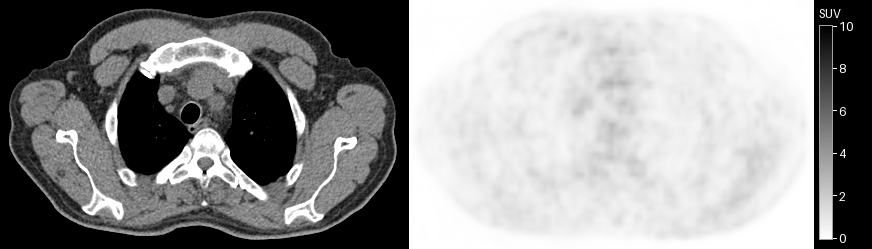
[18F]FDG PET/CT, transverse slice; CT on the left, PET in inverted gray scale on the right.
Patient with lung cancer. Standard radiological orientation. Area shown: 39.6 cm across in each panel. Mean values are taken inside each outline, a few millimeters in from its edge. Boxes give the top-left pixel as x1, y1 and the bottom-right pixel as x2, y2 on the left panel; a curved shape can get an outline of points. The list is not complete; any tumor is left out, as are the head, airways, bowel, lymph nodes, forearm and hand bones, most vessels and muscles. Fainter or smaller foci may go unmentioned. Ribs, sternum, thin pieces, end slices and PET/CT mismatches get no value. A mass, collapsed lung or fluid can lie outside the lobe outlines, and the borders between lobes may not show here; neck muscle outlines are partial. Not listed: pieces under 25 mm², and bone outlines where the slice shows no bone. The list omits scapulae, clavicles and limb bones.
Thoracic level.
Outlined structures:
- Left lower lobe: x1=239 y1=166 x2=273 y2=183
- Left upper lobe: x1=225 y1=69 x2=295 y2=177; SUVmean 0.6
- Right upper lobe: x1=117 y1=75 x2=185 y2=174; SUVmean 0.6
- Left deep back muscles: x1=208 y1=180 x2=241 y2=206; SUVmean 0.9
- Right deep back muscles: x1=163 y1=180 x2=198 y2=205; SUVmean 0.9
- Sternum: x1=175 y1=36 x2=230 y2=67
- Vertebrae (parts of two levels): x1=191 y1=129 x2=222 y2=151 and x1=170 y1=153 x2=201 y2=183 and x1=208 y1=155 x2=236 y2=186; SUVmean 1.7
- Right ribs: x1=140 y1=49 x2=159 y2=77 and x1=106 y1=103 x2=116 y2=143 and outline 186,147 189,150 187,158 170,172 164,182 160,182 157,177 160,172 175,160 and x1=119 y1=169 x2=135 y2=185
- Left ribs: x1=240 y1=53 x2=252 y2=74 and x1=288 y1=92 x2=304 y2=134 and outline 226,149 231,161 265,193 266,198 262,199 240,185 238,176 222,160 222,153 and x1=287 y1=164 x2=301 y2=185